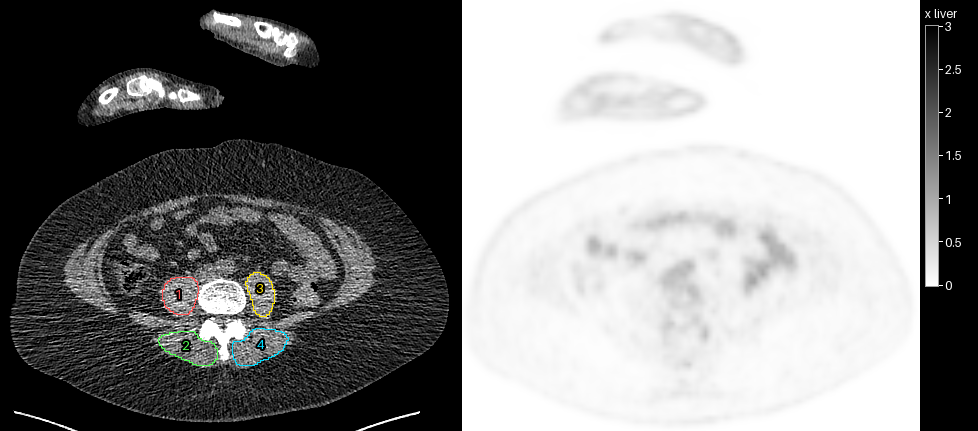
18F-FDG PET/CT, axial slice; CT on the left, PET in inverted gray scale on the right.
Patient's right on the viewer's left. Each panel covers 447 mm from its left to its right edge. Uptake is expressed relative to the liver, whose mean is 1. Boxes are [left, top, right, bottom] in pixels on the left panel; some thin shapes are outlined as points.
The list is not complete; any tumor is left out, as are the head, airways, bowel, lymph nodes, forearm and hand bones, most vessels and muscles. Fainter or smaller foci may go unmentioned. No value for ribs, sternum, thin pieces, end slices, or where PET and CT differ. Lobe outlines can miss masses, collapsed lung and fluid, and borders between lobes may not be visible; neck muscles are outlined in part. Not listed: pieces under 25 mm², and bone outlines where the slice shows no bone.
The slice passes through the abdomen.
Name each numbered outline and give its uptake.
1: right psoas, mean uptake 0.2 times the liver's
2: right deep back muscles, mean uptake 0.2 times the liver's
3: left psoas, mean uptake 0.2 times the liver's
4: left deep back muscles, mean uptake 0.2 times the liver's
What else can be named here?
Vertebrae (parts of two levels): [199, 279, 245, 313] and outline 208,320 215,323 222,334 231,323 239,324 241,335 228,339 225,345 227,357 224,359 221,358 221,345 217,338 214,335 208,338 206,329 210,325 205,322 and [200, 323, 207, 339]; mean uptake 0.5 times the liver's